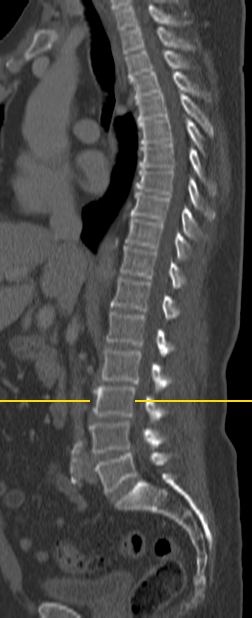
Sagittal CT along the spine; the yellow line, broken over the vertebra, marks the level of the next picture.
The line runs through the body of L3.
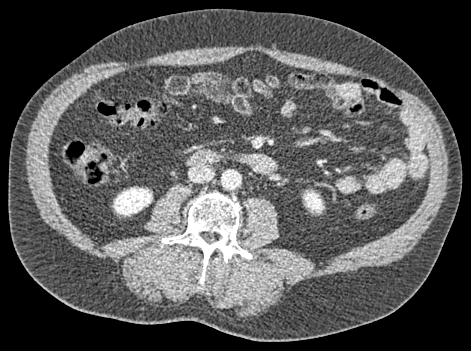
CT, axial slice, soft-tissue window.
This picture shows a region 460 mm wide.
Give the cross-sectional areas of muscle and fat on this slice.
Visceral fat: 371 cm²
Skeletal muscle: 228 cm², mean density 42 HU
Subcutaneous fat: 334 cm²